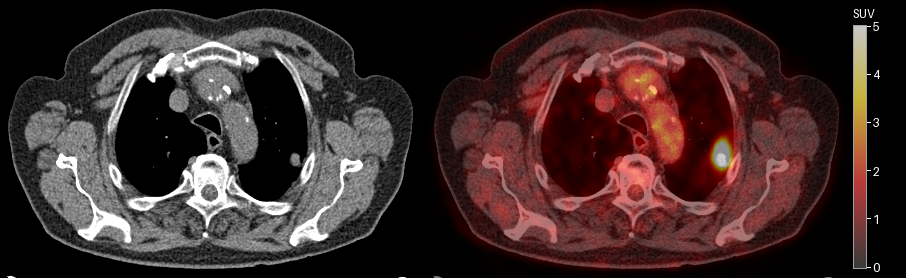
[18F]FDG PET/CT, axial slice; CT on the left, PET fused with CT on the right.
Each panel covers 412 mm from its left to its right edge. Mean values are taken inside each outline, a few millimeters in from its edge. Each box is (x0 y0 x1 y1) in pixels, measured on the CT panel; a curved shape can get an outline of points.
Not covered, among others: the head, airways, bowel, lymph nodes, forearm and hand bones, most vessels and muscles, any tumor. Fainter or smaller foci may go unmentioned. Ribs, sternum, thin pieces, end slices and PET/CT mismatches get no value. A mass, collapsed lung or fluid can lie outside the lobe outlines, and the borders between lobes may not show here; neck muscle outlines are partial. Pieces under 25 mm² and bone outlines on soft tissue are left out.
Thoracic level.
| Structure | Location | Uptake |
|---|---|---|
| left lower lobe | (241 178 288 200) | - |
| left upper lobe | (240 61 306 185) | SUVmean about 0.7 |
| right upper lobe | (116 78 205 196) | SUVmean about 0.6 |
| aorta | (223 104 257 160) | SUVmean about 2.2 |
| left deep back muscles | (213 211 249 239) | SUVmean about 0.8 |
| right deep back muscles | (163 208 202 237) | SUVmean about 0.8 |
| left scapula | outline 343,159 359,160 362,165 358,170 343,175 343,191 320,214 317,227 326,236 322,239 306,237 296,244 291,243 294,229 333,201 341,185 340,163 | SUVmean about 0.8 |
| right scapula | outline 60,154 76,159 79,184 94,204 128,223 129,240 125,240 124,233 114,226 103,227 91,239 78,232 91,223 92,207 78,189 73,171 57,165 | SUVmean about 1.0 |
| sternum | (184 42 241 66) | - |
| vertebrae (parts of two levels) | (195 154 225 166) and (186 169 245 223) | SUVmean about 1.2 |
| right ribs | outline 136,66 137,73 129,87 120,116 109,131 110,117 115,110 119,95 and (110 166 122 188) and outline 184,174 188,182 184,191 157,200 146,210 138,210 130,205 130,201 135,198 169,195 183,183 | - |
| left ribs | outline 276,52 283,55 297,72 308,98 309,110 304,106 303,98 292,74 281,62 and (301 154 314 183) and outline 231,177 251,198 285,203 288,208 282,213 274,214 261,210 256,203 228,190 | - |
Focal uptake in the left lung field, in or next to the left upper lobe, at (286 140 305 169): peak over SUV 5, where the scale ends.